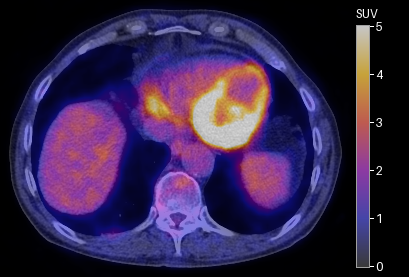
[18F]FDG PET/CT, axial slice; PET fused with CT.
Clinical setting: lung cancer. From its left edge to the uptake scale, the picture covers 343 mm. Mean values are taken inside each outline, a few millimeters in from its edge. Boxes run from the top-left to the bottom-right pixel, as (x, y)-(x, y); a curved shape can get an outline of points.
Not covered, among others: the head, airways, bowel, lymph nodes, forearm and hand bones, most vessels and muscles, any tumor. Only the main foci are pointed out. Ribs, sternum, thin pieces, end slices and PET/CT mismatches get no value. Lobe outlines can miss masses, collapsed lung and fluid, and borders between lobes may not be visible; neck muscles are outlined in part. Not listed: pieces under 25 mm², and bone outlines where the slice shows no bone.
Level of the lung bases and upper abdomen.
On this slice:
Liver: (38, 102)-(124, 213); SUVmean about 2.3
Left lower lobe: outline (295, 94) (300, 96) (306, 108) (312, 139) (311, 176) (303, 199) (286, 221) (264, 232) (239, 232) (225, 227) (213, 218) (205, 198) (205, 186) (212, 178) (216, 157) (221, 154) (240, 151) (238, 178) (241, 187) (264, 210) (286, 207) (301, 190) (309, 159) (304, 126) (295, 113) (270, 110) (279, 97) and (272, 74)-(278, 84); SUVmean about 0.6
Right lower lobe: outline (128, 125) (144, 142) (163, 143) (169, 150) (169, 159) (155, 177) (146, 215) (135, 226) (120, 232) (91, 235) (71, 229) (47, 207) (65, 216) (86, 216) (104, 206) (121, 173) (130, 138) and outline (113, 80) (121, 80) (121, 85) (107, 85) (103, 93) (73, 99) (55, 111) (41, 136) (33, 172) (31, 140) (42, 99) (94, 88); SUVmean about 0.6
Right middle lobe: (44, 46)-(131, 98); SUVmean about 0.4
Left upper lobe: (267, 66)-(297, 99)
Spleen: (242, 151)-(291, 204); SUVmean about 2.3
Myocardium: outline (245, 66) (257, 70) (268, 82) (271, 93) (268, 105) (254, 129) (243, 138) (227, 144) (210, 141) (196, 125) (196, 106) (216, 83); over SUV 5, where the scale ends
Right atrium: (148, 93)-(178, 121); SUVmean about 4.0
Left ventricle: (208, 74)-(261, 130); SUVmean about 3.3
Right ventricle: (162, 56)-(244, 112); SUVmean about 2.3
Aorta: (181, 143)-(214, 175); SUVmean about 2.0
Inferior vena cava: (142, 116)-(172, 141); SUVmean about 1.8
Left deep back muscles: (182, 234)-(240, 256); SUVmean about 0.7
Right deep back muscles: (118, 231)-(172, 253); SUVmean about 0.7
Vertebrae (parts of two levels): (155, 173)-(204, 229) and (159, 225)-(194, 253); SUVmean about 1.7
Right ribs: (79, 43)-(87, 52) and (36, 76)-(50, 99) and (24, 123)-(30, 149) and (25, 166)-(35, 195) and (133, 207)-(156, 230) and (53, 220)-(83, 242)
Left ribs: (268, 52)-(283, 69) and (299, 88)-(314, 109) and (313, 126)-(321, 152) and (312, 165)-(318, 190) and outline (203, 207) (205, 207) (209, 217) (214, 222) (232, 231) (235, 233) (234, 235) (224, 235) (212, 230) (200, 217) (200, 211) and (272, 214)-(300, 239)